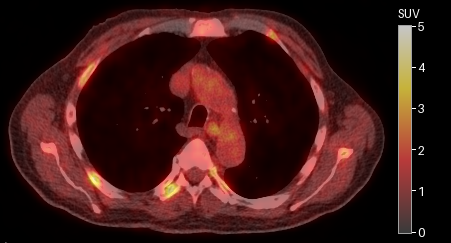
PET/CT with FDG, axial slice; fused image.
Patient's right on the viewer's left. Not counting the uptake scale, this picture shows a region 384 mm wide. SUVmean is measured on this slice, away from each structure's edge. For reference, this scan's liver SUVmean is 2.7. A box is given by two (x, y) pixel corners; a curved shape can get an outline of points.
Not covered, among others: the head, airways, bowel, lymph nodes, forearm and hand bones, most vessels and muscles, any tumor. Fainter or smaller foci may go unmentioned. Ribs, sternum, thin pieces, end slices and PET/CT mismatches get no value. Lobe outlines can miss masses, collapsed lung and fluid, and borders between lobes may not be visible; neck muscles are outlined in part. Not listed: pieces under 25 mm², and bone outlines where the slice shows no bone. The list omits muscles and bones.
The slice passes through the chest.
The left lower lobe is at (226, 153)-(302, 197), SUVmean 0.4, well below the liver. Right lower lobe, (86, 144)-(180, 191), SUVmean 0.4, well below the liver. Left upper lobe (209, 32)-(317, 163): SUVmean 0.4, well below the liver. Right upper lobe (77, 33)-(197, 147): SUVmean 0.4, well below the liver. The aorta is at (194, 68)-(245, 166), SUVmean 1.8, below the liver.